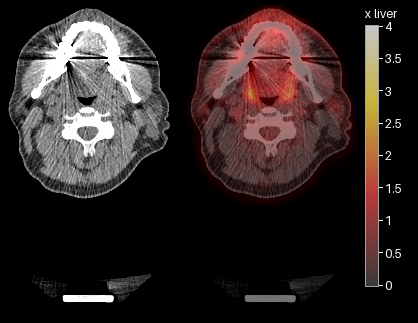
FDG PET/CT, axial slice; left: CT; right: fused PET/CT.
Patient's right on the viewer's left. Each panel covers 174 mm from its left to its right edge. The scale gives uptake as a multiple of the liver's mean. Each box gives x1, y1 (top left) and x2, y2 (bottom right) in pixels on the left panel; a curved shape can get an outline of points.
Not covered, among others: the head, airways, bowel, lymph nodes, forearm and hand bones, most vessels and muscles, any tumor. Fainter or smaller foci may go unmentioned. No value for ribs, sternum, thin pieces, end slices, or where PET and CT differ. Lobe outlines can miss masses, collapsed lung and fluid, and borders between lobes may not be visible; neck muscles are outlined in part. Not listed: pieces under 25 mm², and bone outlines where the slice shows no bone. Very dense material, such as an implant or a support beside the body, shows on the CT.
Level of the upper cervical spine.
| Structure | Location | Uptake |
|---|---|---|
| cervical vertebrae (parts of two levels) | x1=81 y1=108 x2=92 y2=111 and x1=63 y1=112 x2=112 y2=155 | about 0.5 x liver |
A focus of increased uptake lies at the level of the upper neck, right of the midline, in front of the spine, at x1=63 y1=73 x2=76 y2=102; up to 2.3 x liver. A focus of increased uptake lies at the level of the upper neck, left of the midline, in front of the spine, at x1=97 y1=74 x2=112 y2=100; up to 2.0 x liver.